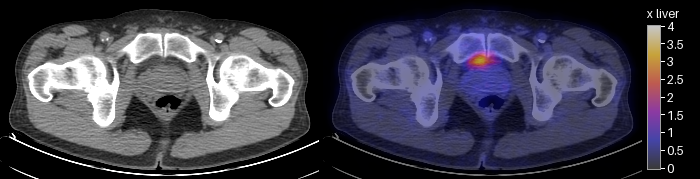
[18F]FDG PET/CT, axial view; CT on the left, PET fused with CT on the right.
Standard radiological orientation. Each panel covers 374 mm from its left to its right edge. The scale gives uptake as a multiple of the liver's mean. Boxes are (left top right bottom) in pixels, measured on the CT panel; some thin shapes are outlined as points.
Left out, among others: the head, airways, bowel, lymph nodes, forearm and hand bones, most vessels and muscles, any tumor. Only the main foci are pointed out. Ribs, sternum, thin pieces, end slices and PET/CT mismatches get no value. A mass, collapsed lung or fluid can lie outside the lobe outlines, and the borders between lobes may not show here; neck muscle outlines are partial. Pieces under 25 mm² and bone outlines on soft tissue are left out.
The slice passes through the pelvis.
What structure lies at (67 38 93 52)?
Right iliopsoas, mean uptake 0.4 times the liver's.
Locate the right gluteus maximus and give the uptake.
At (29 102 147 154); mean uptake 0.3 times the liver's.
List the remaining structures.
Left femur: (219 54 293 106); mean uptake 0.2 times the liver's
Left femoral artery: (215 33 223 42)
Right acetabulum and ischium: (88 68 118 127); mean uptake 0.5 times the liver's
Left femoral vein: (210 37 215 42)
Right femoral artery: (100 32 107 41)
Left pubic bone: (164 33 204 62); mean uptake 0.6 times the liver's
Right femur: (28 55 106 101); mean uptake 0.3 times the liver's
Left acetabulum and ischium: (207 56 238 121); mean uptake 0.4 times the liver's
Left iliopsoas: (229 37 258 57); mean uptake 0.3 times the liver's
Right pubic bone: (122 33 162 63); mean uptake 0.8 times the liver's
Left gluteus maximus: (175 109 290 157); mean uptake 0.3 times the liver's
There is also increased uptake at (146 54 167 65) (peak uptake 3.3 times the liver's mean).